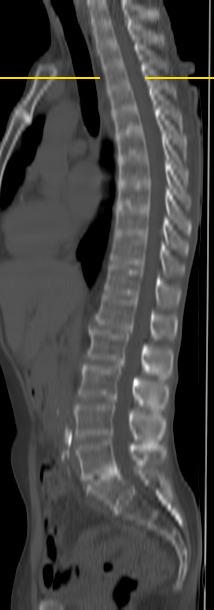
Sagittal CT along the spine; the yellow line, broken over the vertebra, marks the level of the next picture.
The slice is at T4.
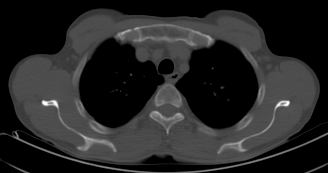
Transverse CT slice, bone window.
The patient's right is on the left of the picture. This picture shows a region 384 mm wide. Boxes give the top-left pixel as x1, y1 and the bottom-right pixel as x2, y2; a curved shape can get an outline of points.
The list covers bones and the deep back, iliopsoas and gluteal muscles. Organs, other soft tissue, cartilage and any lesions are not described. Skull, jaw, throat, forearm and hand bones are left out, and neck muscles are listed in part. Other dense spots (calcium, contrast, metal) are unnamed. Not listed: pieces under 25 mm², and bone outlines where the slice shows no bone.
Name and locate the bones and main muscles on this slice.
T4 vertebra at x1=155 y1=84 x2=181 y2=107 and outline 152,112 155,114 159,113 167,118 179,113 183,118 173,123 167,133 161,123 150,117 149,115. Left 1st rib: x1=203 y1=35 x2=213 y2=45. The left 2nd rib is at x1=242 y1=49 x2=257 y2=68. Left 3rd rib at x1=257 y1=85 x2=264 y2=104. The left 4th rib is at x1=236 y1=115 x2=251 y2=130. Left 5th rib at x1=198 y1=125 x2=214 y2=134. Right 1st rib: x1=115 y1=31 x2=127 y2=39. Right 2nd rib: x1=72 y1=58 x2=85 y2=83. Right 3rd rib at x1=76 y1=100 x2=84 y2=116. The right 4th rib is at x1=90 y1=121 x2=108 y2=133. Sternum at x1=139 y1=24 x2=191 y2=42. The left scapula is at outline 280,100 287,100 289,104 276,109 273,121 266,130 243,142 245,150 225,148 218,153 222,144 238,141 263,130 271,121 275,105. Right scapula at outline 51,99 57,101 60,116 68,126 88,136 105,138 111,141 116,149 113,150 103,143 93,143 85,150 78,149 83,142 82,138 62,123 54,106 42,104 43,100. Left deep back muscles at x1=172 y1=124 x2=194 y2=144. Right deep back muscles at x1=136 y1=122 x2=162 y2=143.